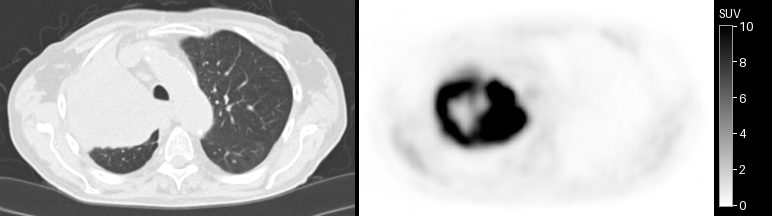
[18F]FDG PET/CT, axial view (lung window); CT on the left, PET in inverted gray scale on the right.
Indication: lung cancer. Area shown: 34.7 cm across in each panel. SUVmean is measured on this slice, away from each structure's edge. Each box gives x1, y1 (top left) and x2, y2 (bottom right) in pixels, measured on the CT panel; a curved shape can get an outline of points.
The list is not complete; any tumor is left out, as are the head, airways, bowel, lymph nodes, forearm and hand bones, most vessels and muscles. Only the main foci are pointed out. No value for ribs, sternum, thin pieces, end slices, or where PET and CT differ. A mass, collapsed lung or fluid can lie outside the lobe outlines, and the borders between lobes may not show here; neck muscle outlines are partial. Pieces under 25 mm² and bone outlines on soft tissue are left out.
The slice passes through the chest.
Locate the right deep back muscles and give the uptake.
At x1=140 y1=176 x2=173 y2=193; SUVmean 0.6.
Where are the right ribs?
At x1=83 y1=37 x2=109 y2=64 and x1=59 y1=96 x2=64 y2=116 and x1=68 y1=136 x2=78 y2=153 and x1=93 y1=171 x2=122 y2=182.
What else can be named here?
Left upper lobe: x1=180 y1=29 x2=292 y2=144; SUVmean 0.2
Aorta: x1=151 y1=51 x2=212 y2=132; SUVmean 0.9
Left scapula: outline 306,125 315,125 315,131 303,137 301,150 296,159 290,166 279,172 268,187 273,174 287,165 296,155 299,149 300,131
Left ribs: x1=234 y1=28 x2=253 y2=41 and x1=276 y1=53 x2=289 y2=68 and x1=294 y1=85 x2=299 y2=101 and x1=282 y1=120 x2=293 y2=141 and x1=220 y1=170 x2=262 y2=182
Sternum: x1=153 y1=23 x2=199 y2=34
Vertebra: x1=165 y1=128 x2=193 y2=161 and outline 163,163 169,163 176,170 182,170 190,165 196,166 198,169 188,173 177,187 176,180 172,176 157,170; SUVmean 1.1
Left deep back muscles: x1=183 y1=174 x2=213 y2=192; SUVmean 0.6
Right scapula: outline 39,123 51,125 54,149 71,169 80,174 96,190 95,192 88,192 83,179 61,163 51,148 50,135 37,128
Left lower lobe: x1=200 y1=134 x2=272 y2=173; SUVmean 0.3
Right upper lobe: x1=88 y1=143 x2=155 y2=173; SUVmean 0.5
Increased uptake in the chest, right of the midline, next to the right upper lobe covers x1=73 y1=65 x2=172 y2=150 (peak above SUV 10, the top of the scale).